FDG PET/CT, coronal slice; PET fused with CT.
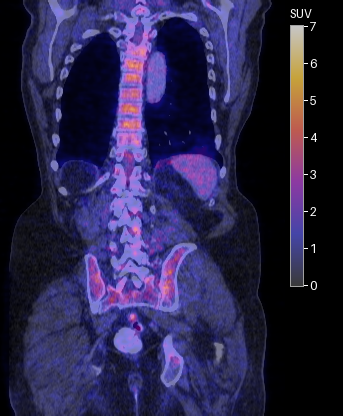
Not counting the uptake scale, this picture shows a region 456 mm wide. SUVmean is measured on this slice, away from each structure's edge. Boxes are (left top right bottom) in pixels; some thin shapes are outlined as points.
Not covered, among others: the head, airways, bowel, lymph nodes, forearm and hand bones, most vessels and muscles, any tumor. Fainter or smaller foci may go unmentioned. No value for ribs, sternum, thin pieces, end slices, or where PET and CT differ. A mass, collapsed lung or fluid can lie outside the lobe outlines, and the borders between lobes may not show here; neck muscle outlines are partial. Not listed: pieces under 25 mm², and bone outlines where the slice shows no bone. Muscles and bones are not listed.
The plane lies in the back part of the trunk.
The lower lobe of the left lung is at (145 36 222 166), mean SUV 0.6. The lower lobe of the right lung is at (57 45 118 166), mean SUV 0.4. Upper lobe of the left lung, (159 19 205 65), mean SUV 0.6. Upper lobe of the right lung at outline 101,34 105,34 113,44 101,44 87,53 80,55 87,45. Spleen (171 156 216 200): mean SUV 2.1. Aorta, (146 52 165 104), mean SUV 1.6.